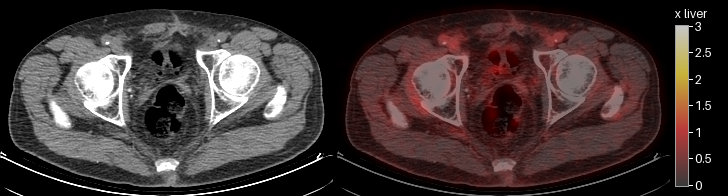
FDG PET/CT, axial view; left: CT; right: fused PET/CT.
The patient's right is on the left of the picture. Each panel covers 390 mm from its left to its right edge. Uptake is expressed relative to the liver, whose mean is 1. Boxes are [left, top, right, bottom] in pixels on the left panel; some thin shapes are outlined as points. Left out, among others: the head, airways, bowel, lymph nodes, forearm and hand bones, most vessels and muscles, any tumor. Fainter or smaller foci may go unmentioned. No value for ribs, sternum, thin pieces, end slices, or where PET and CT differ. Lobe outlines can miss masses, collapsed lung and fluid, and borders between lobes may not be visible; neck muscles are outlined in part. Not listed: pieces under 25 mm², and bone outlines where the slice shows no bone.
Pelvic level.
| Structure | Location | Uptake |
|---|---|---|
| left femoral artery | [216, 32, 226, 42] | - |
| right external iliac or femoral artery | [101, 37, 110, 44] | - |
| left external iliac or femoral vein | [207, 37, 217, 47] | - |
| right external iliac or femoral vein | [110, 41, 122, 53] | - |
| left gluteus maximus | [190, 116, 301, 171] | mean uptake 0.2 times the liver's |
| right gluteus maximus | [38, 125, 147, 174] | mean uptake 0.3 times the liver's |
| right gluteus medius | [22, 79, 55, 123] | mean uptake 0.4 times the liver's |
| right gluteus minimus | [52, 75, 65, 106] and [68, 107, 81, 114] | - |
| left iliopsoas | [228, 31, 260, 51] | mean uptake 0.2 times the liver's |
| right iliopsoas | [64, 37, 103, 57] | mean uptake 0.3 times the liver's |
| left hip bone around the acetabulum | [197, 49, 247, 124] | mean uptake 0.2 times the liver's |
| right hip bone around the acetabulum | [84, 55, 130, 125] | mean uptake 0.3 times the liver's |
| coccyx or lowest sacrum | [156, 160, 177, 170] | - |
| left femur | [219, 54, 259, 95] and [266, 86, 285, 117] | mean uptake 0.1 times the liver's |
| right femur | [75, 61, 113, 100] and [53, 103, 69, 126] | mean uptake 0.2 times the liver's |